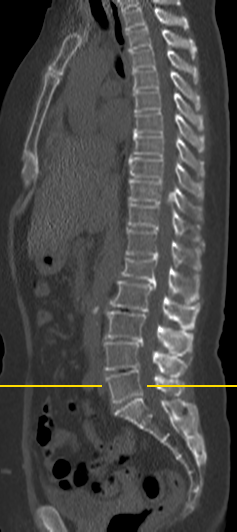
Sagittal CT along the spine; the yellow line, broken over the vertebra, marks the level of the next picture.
The line runs through the body of L5.
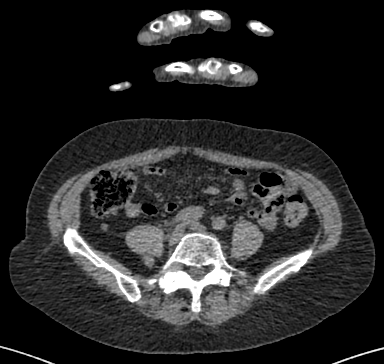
Transverse CT slice, soft-tissue window.
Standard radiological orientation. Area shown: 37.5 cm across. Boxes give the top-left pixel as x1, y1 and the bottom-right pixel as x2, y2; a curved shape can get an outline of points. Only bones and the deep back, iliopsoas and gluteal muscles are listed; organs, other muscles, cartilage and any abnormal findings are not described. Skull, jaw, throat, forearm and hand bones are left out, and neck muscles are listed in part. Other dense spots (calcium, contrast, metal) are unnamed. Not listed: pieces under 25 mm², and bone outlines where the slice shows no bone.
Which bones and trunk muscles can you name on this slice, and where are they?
[{"structure": "L5 vertebra", "location": "outline 193,233 215,237 226,263 245,273 229,278 219,276 217,283 204,284 198,294 198,310 192,309 193,293 189,287 166,290 178,278 179,271 198,282 211,273 215,265 196,266 173,261 164,269 182,237"}, {"structure": "left ilium", "location": "outline 307,250 311,253 302,266 286,273 268,289 255,292 264,274"}, {"structure": "right ilium", "location": "outline 67,228 74,228 84,244 110,267 135,281 140,294 137,301 130,301 109,273 80,253 70,252 64,243"}, {"structure": "left deep back muscles", "location": "x1=202 y1=288 x2=251 y2=323"}, {"structure": "right deep back muscles", "location": "x1=144 y1=290 x2=189 y2=323"}, {"structure": "right gluteus medius", "location": "outline 78,257 109,274 117,284 120,295 109,292 85,275 76,266 75,260"}, {"structure": "left psoas", "location": "x1=230 y1=222 x2=260 y2=256"}, {"structure": "right psoas", "location": "x1=127 y1=227 x2=165 y2=258"}, {"structure": "right iliacus", "location": "x1=98 y1=253 x2=128 y2=272"}]